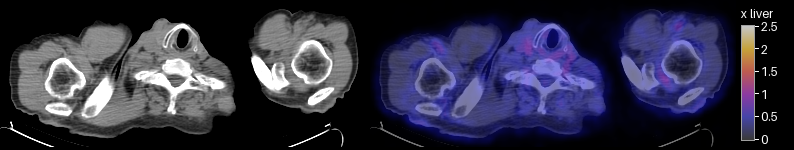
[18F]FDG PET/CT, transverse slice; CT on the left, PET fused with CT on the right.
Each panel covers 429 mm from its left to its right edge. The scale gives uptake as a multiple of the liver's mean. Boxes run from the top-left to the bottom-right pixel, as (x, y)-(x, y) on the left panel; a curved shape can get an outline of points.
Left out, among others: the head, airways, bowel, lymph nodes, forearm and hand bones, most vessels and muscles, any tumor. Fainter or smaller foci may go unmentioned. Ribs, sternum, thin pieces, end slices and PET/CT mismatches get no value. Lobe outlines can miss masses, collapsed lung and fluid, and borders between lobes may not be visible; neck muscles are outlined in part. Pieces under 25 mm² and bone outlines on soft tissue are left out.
Lower neck and top of the chest.
The left paraspinal muscles are at (178, 93)-(204, 114), about 0.5 x liver. Right paraspinal muscles, (145, 88)-(165, 110), about 0.5 x liver. The left clavicle is at outline (255, 59) (259, 60) (271, 73) (274, 87) (281, 93) (270, 89) (261, 80) (254, 66). Right clavicle, (82, 80)-(109, 116), about 0.2 x liver. Left humerus, (291, 40)-(331, 83), about 0.2 x liver. Right humerus, (46, 58)-(84, 99), about 0.2 x liver. Left scapula at (272, 65)-(289, 91) and (309, 87)-(332, 104). Right scapula: (46, 100)-(71, 114). The vertebrae (parts of two levels) are at (163, 59)-(189, 74) and (142, 71)-(206, 91) and (168, 90)-(180, 113). Right rib: (136, 70)-(156, 79). Left rib: (195, 71)-(223, 89).